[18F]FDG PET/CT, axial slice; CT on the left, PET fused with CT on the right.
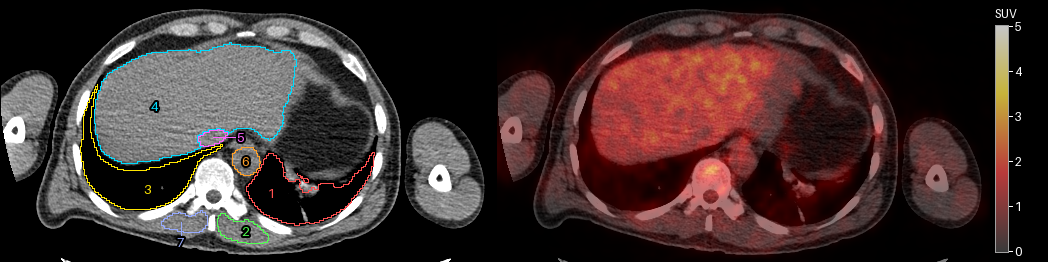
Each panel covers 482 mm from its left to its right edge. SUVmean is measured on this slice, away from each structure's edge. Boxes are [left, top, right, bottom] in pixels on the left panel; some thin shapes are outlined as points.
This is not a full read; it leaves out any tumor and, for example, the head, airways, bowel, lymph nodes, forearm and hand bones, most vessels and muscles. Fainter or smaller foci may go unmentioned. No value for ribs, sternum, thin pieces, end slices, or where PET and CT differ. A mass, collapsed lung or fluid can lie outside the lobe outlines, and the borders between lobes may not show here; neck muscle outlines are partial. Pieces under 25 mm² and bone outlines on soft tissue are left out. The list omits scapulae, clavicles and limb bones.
Lower chest and upper abdomen.
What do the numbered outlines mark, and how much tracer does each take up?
1: left lower lobe, SUVmean 0.5
2: left deep back muscles, SUVmean 0.6
3: right lower lobe, SUVmean 0.5
4: liver, SUVmean 1.7
5: inferior vena cava, SUVmean 1.5
6: aorta, SUVmean 1.2
7: right deep back muscles, SUVmean 0.7
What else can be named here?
Spleen: [323, 170, 337, 177]
Vertebrae (parts of two levels): [187, 160, 241, 219] and [209, 215, 214, 229]; SUVmean 1.8
Right ribs: [106, 42, 134, 61] and [77, 90, 88, 121] and [74, 144, 80, 172] and outline 191,185 194,187 194,195 186,202 153,218 138,217 141,213 173,203 and [89, 192, 116, 215]
Left ribs: [345, 55, 365, 78] and [375, 104, 385, 132] and [374, 152, 382, 177] and [233, 189, 247, 213] and [321, 196, 362, 228] and [258, 216, 291, 234]